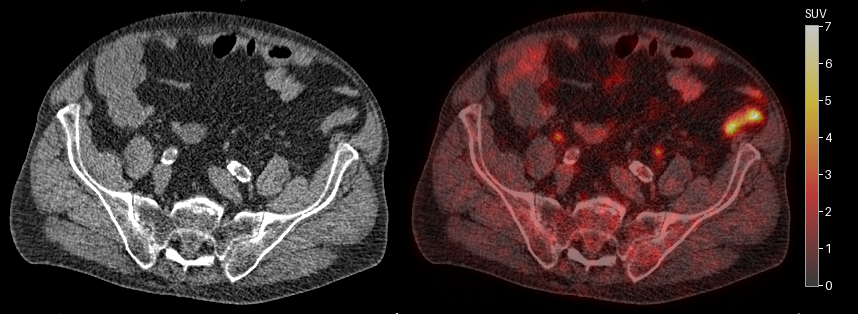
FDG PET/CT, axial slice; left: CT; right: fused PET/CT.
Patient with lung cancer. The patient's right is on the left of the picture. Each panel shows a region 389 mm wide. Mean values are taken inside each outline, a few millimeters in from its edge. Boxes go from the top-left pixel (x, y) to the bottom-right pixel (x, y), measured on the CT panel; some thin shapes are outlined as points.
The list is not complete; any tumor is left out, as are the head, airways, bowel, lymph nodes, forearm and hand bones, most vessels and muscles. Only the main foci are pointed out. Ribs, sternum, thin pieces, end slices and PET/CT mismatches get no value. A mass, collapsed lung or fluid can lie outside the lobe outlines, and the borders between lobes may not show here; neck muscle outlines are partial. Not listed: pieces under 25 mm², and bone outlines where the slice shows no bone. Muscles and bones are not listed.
Pelvis.
Anatomy and uptake:
- Left iliac artery: (228, 161) to (251, 181); SUVmean 1.5
- Right iliac artery: (162, 147) to (177, 164)
- Left iliac vein: (209, 167) to (244, 203); SUVmean 1.3
- Right iliac vein: (152, 164) to (170, 184); SUVmean 1.3
There is increased uptake outside the named organs at (343, 110) to (359, 120) and (324, 121) to (338, 133) (brightest of these: peak SUV 6.8 in this picture).